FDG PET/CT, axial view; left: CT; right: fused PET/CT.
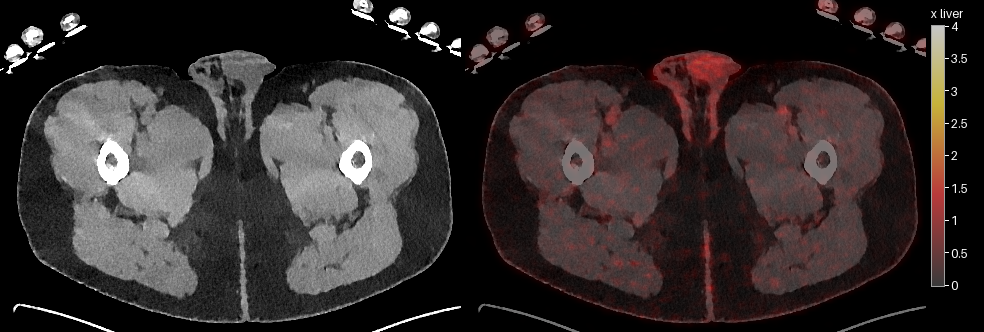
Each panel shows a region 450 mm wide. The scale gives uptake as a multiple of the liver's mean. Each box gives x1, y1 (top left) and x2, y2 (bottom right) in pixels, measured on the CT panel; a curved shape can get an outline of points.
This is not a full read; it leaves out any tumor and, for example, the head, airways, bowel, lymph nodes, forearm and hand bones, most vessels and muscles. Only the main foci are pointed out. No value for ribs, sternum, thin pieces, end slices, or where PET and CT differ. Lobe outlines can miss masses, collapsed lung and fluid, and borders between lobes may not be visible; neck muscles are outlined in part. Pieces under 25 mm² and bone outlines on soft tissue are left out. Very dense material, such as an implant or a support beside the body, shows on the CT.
Upper thighs.
Left gluteus maximus x1=292 y1=201 x2=395 y2=291: mean uptake 0.2 times the liver's. Right gluteus maximus x1=77 y1=205 x2=191 y2=292: mean uptake 0.2 times the liver's. The left femur is at x1=339 y1=138 x2=372 y2=183, mean uptake 0.1 times the liver's. Right femur, x1=97 y1=138 x2=128 y2=185, mean uptake 0.1 times the liver's.